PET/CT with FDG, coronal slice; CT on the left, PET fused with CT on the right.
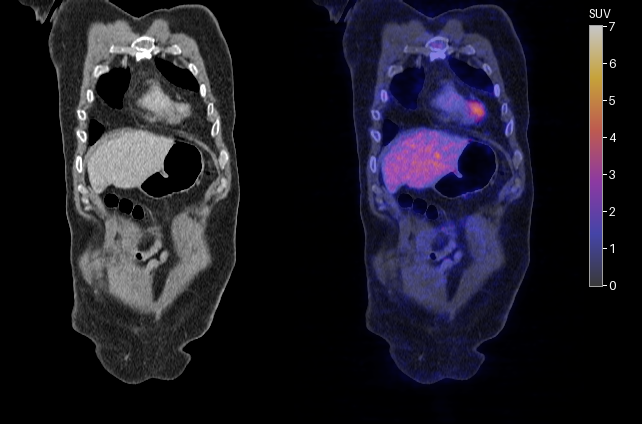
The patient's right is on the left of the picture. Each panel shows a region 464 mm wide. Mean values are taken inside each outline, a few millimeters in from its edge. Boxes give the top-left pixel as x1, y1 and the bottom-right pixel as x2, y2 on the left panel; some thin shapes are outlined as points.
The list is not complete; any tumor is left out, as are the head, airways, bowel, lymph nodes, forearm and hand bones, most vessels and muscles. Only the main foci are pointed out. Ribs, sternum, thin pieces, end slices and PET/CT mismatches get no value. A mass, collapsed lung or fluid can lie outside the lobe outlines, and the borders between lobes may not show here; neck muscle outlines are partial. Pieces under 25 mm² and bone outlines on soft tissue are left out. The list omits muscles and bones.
The plane lies in the front part of the trunk.
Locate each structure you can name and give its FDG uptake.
Liver x1=87 y1=131 x2=172 y2=192: mean SUV 2.7. Middle lobe of the right lung, x1=98 y1=83 x2=127 y2=108 and x1=90 y1=122 x2=102 y2=143, mean SUV 0.5. Upper lobe of the left lung at x1=156 y1=60 x2=197 y2=91. The upper lobe of the right lung is at x1=98 y1=69 x2=128 y2=83. Stomach with its contents, x1=137 y1=141 x2=203 y2=198, mean SUV 0.4. Heart muscle, x1=179 y1=103 x2=191 y2=117, SUV up to 4.4 here. Right ventricle, x1=138 y1=81 x2=181 y2=125, mean SUV 1.6.